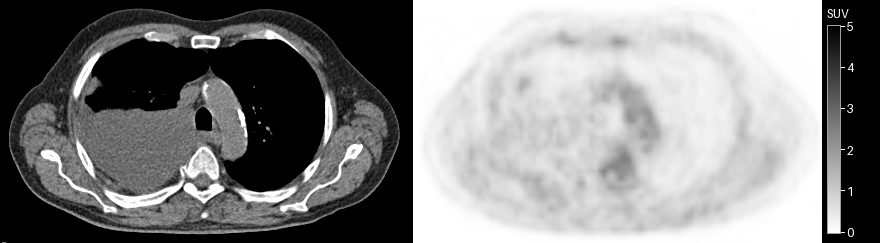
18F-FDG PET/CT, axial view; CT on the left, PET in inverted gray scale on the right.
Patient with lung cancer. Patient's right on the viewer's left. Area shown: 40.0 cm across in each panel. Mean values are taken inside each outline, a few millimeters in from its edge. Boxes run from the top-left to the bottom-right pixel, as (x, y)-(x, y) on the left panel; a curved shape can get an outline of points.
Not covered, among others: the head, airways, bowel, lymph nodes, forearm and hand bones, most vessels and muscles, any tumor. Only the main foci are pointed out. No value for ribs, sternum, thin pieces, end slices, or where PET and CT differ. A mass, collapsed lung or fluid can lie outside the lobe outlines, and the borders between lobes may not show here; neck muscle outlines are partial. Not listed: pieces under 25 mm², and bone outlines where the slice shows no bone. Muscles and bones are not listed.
The slice passes through the chest.
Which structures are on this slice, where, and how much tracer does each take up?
Lower lobe of the left lung, (225, 157)-(301, 190), mean SUV 0.5. The upper lobe of the left lung is at (209, 41)-(324, 169), mean SUV 0.4. Upper lobe of the right lung (87, 39)-(207, 109): mean SUV 0.5. The aorta is at (203, 79)-(247, 160), mean SUV 1.7.